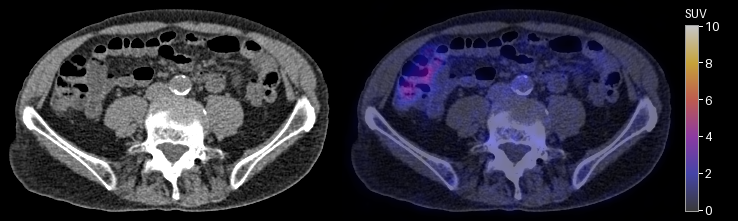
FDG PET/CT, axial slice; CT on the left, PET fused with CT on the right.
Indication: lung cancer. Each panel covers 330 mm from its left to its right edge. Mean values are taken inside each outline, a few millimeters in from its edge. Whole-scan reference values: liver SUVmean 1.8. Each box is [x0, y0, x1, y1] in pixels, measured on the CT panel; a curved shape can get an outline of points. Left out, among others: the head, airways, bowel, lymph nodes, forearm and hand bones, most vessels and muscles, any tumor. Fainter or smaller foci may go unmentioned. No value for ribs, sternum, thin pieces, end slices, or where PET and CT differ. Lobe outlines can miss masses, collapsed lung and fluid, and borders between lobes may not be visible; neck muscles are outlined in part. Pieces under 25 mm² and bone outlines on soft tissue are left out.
Lower abdomen, at the iliac crests.
[{"structure": "aorta", "location": "[170, 75, 190, 91]", "uptake": "SUVmean 1.7, similar to the liver"}, {"structure": "inferior vena cava", "location": "[147, 83, 166, 97]"}, {"structure": "left deep back muscles", "location": "[181, 174, 224, 204]", "uptake": "SUVmean 0.7"}, {"structure": "right deep back muscles", "location": "[119, 166, 169, 202]", "uptake": "SUVmean 0.6"}, {"structure": "left gluteus medius", "location": "outline 292,137 297,137 297,142 291,150 272,164 255,171 256,166 268,154"}, {"structure": "right gluteus medius", "location": "outline 38,135 75,158 94,175 95,180 87,179 51,156 39,145 36,140", "uptake": "SUVmean 0.6"}, {"structure": "left psoas", "location": "[207, 97, 241, 136]", "uptake": "SUVmean 0.7"}, {"structure": "right psoas", "location": "[105, 97, 146, 134]", "uptake": "SUVmean 0.6"}, {"structure": "left ilium", "location": "outline 302,95 314,108 312,127 288,137 265,154 247,172 243,182 237,188 231,188 230,177 235,166 278,136", "uptake": "SUVmean 0.9"}, {"structure": "right ilium", "location": "outline 25,106 32,106 47,127 73,148 107,163 115,177 114,190 108,190 92,171 57,143 28,128 22,119", "uptake": "SUVmean 1.0"}, {"structure": "vertebra", "location": "outline 159,112 187,126 198,121 203,145 223,154 207,159 195,157 190,167 182,168 175,178 177,197 173,197 173,183 160,170 148,170 153,160 150,151 130,151 131,146 147,139 147,122", "uptake": "SUVmean 1.2"}]